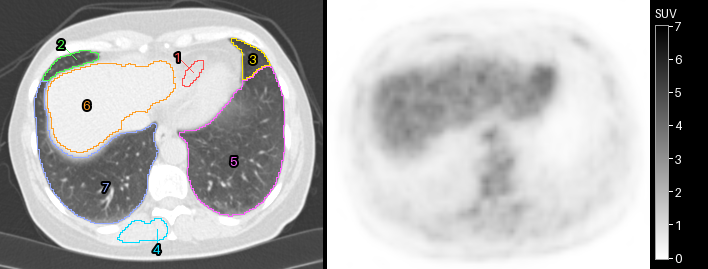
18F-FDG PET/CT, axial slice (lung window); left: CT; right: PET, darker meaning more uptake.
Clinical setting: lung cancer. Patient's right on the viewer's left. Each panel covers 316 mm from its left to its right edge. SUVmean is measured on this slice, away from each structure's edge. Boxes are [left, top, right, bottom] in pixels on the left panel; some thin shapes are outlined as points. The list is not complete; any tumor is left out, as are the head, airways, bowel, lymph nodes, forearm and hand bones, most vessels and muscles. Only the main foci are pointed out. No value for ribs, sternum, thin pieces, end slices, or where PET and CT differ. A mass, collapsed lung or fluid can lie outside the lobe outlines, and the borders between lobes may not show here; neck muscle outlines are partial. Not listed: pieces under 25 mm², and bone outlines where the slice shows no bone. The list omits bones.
Lower chest and upper abdomen.
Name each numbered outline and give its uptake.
1: right ventricle
2: right middle lobe
3: left upper lobe
4: right deep back muscles, SUVmean 1.1
5: left lower lobe, SUVmean 0.5
6: liver, SUVmean 2.9
7: right lower lobe, SUVmean 0.7
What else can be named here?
Myocardium: [197, 61, 232, 116]
Aorta: [160, 138, 186, 163]; SUVmean 1.9
Inferior vena cava: [122, 112, 149, 129]; SUVmean 2.3
Left deep back muscles: [176, 217, 224, 239]; SUVmean 1.2